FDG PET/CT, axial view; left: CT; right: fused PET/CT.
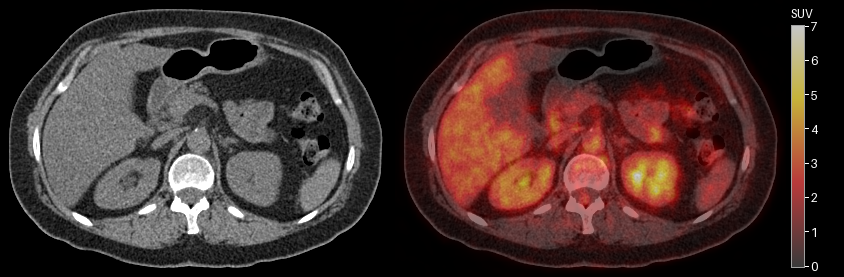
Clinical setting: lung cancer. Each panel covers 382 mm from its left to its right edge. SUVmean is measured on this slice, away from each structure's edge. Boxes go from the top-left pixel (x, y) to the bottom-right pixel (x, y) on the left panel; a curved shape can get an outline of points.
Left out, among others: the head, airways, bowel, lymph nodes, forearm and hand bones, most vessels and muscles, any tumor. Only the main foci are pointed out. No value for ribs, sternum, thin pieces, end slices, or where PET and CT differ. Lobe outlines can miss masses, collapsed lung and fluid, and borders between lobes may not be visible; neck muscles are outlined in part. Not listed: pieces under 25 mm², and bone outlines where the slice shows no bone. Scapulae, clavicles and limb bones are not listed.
Abdominal level.
| Structure | Location | Uptake |
|---|---|---|
| left adrenal gland | (221, 137) to (237, 145) | - |
| gallbladder | (122, 112) to (137, 125) | - |
| left kidney | (227, 151) to (281, 205) | SUVmean 4.0 |
| right kidney | (94, 159) to (160, 208) | SUVmean 3.4 |
| liver | (42, 43) to (174, 205) | SUVmean 2.7 |
| pancreas | (165, 82) to (206, 111) | SUVmean 1.2 |
| spleen | (299, 159) to (340, 210) | SUVmean 1.7 |
| stomach | (155, 37) to (266, 91) | SUVmean 0.1 |
| aorta | (187, 129) to (209, 153) | SUVmean 3.0 |
| inferior vena cava | (156, 129) to (177, 144) | - |
| portal and splenic vein | (170, 94) to (215, 116) | - |
| left deep back muscles | (199, 206) to (274, 242) | SUVmean 0.8 |
| right deep back muscles | (111, 211) to (184, 245) | SUVmean 0.9 |
| vertebrae (parts of two levels) | (168, 154) to (214, 191) and (170, 195) to (180, 210) and (201, 197) to (207, 208) and (176, 203) to (204, 233) | SUVmean 2.3 |
| right ribs | (58, 83) to (66, 90) and (33, 128) to (38, 159) and (138, 205) to (154, 213) and (73, 212) to (90, 224) | - |
| left ribs | (347, 146) to (354, 168) and (230, 208) to (243, 216) and (299, 211) to (317, 222) | - |
Increased uptake in or close to the left kidney lies at (235, 164) to (249, 187) and (252, 162) to (272, 194); highest among them: peak above SUV 7, the top of the scale. On PET there is increased uptake at (125, 180) to (131, 186), in or next to the right kidney (peak SUV 5.2 in this picture).